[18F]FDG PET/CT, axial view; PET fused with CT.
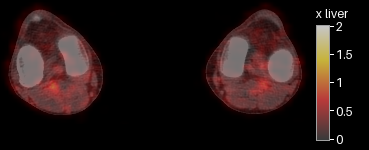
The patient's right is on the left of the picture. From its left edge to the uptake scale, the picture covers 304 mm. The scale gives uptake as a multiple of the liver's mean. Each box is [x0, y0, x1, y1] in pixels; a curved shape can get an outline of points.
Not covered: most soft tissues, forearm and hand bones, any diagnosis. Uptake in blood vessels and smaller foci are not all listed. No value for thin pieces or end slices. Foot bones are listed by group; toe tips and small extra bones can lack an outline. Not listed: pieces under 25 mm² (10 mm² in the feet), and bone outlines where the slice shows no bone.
Level of the knees.
| Structure | Location | Uptake |
|---|---|---|
| left femur | [220, 36, 249, 79] and [267, 48, 292, 82] | mean uptake 0.1 times the liver's |
| right femur | [56, 34, 89, 78] and [16, 44, 44, 87] | mean uptake 0.1 times the liver's |
| right patella | [33, 15, 39, 20] | - |